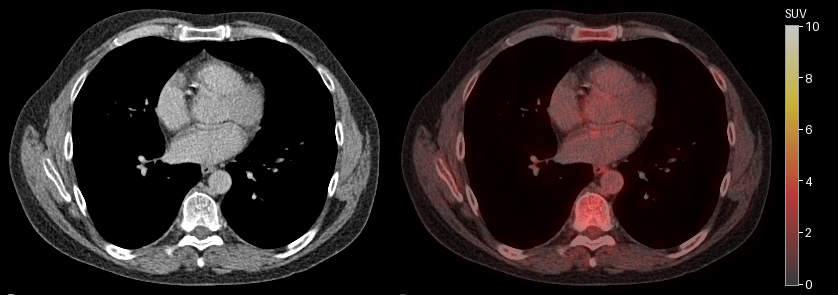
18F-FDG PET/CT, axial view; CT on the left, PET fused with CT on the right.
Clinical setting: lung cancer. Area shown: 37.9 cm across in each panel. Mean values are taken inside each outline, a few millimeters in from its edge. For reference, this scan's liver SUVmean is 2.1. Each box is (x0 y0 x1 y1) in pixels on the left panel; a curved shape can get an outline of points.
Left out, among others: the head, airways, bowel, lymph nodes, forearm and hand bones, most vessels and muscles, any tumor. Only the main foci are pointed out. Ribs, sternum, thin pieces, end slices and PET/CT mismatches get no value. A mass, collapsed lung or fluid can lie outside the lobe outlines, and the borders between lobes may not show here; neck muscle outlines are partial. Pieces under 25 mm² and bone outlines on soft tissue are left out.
Chest.
Outlined structures:
Left lower lobe: (222 111 336 248); SUVmean about 0.4, well below the liver
Right lower lobe: (72 131 199 248); SUVmean about 0.3, well below the liver
Right middle lobe: (72 44 197 140); SUVmean about 0.3, well below the liver
Left upper lobe: (206 38 331 151); SUVmean about 0.3, well below the liver
Right upper lobe: outline 149,37 181,43 162,48 132,49 101,62 112,50 and (191 43 204 51)
Myocardium: (218 81 270 136); SUVmean about 1.0, below the liver
Left atrium: (174 121 242 163); SUVmean about 1.4, below the liver
Right atrium: (154 77 188 130); SUVmean about 1.2, below the liver
Left ventricle: (217 100 253 130)
Right ventricle: (191 60 245 97); SUVmean about 1.3, below the liver
Aorta: (191 98 216 123) and (208 171 231 193); SUVmean about 1.8, similar to the liver
Left deep back muscles: (206 248 257 268); SUVmean about 1.0
Right deep back muscles: (145 248 196 270); SUVmean about 1.1
Right scapula: outline 46,160 50,162 58,174 70,197 69,200 62,196 54,181 47,175 44,168
Sternum: (181 26 223 39)
Vertebrae (parts of two levels): (182 192 219 231) and outline 186,235 197,240 205,240 214,235 221,238 222,243 211,243 204,248 185,243 178,245 170,253 166,253 166,246 176,246 and (198 258 202 265); SUVmean about 3.2
Right ribs: (71 74 85 100) and (65 134 71 160) and (74 186 85 214) and (106 246 134 259)
Left ribs: (319 69 333 90) and (335 123 342 145) and (328 174 338 196) and outline 312,231 313,236 299,250 288,256 275,256 284,254 288,250 288,244